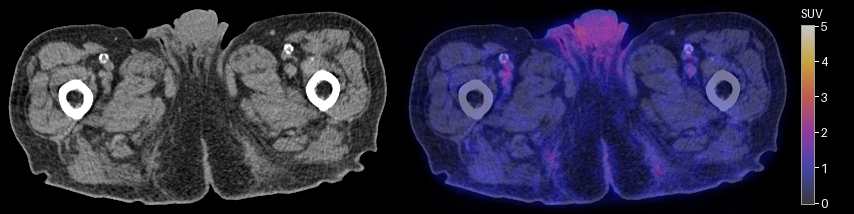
[18F]FDG PET/CT, axial view; CT on the left, PET fused with CT on the right.
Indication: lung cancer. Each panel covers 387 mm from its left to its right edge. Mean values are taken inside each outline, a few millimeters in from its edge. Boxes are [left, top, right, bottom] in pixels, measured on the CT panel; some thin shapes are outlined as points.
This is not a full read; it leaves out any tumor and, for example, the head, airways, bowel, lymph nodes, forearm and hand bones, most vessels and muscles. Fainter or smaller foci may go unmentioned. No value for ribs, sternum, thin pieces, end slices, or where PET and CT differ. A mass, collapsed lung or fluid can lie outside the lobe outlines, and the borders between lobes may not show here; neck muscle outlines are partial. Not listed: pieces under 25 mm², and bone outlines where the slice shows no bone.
Level of the upper thighs, below the pelvic bones.
Left gluteus maximus [302, 127, 342, 160]: SUVmean 0.8. Right gluteus maximus, [69, 141, 138, 182], SUVmean 0.8. Left femur [306, 70, 339, 110]: SUVmean 0.5. Right femur [59, 79, 92, 119]: SUVmean 0.4.